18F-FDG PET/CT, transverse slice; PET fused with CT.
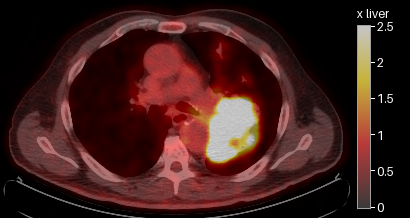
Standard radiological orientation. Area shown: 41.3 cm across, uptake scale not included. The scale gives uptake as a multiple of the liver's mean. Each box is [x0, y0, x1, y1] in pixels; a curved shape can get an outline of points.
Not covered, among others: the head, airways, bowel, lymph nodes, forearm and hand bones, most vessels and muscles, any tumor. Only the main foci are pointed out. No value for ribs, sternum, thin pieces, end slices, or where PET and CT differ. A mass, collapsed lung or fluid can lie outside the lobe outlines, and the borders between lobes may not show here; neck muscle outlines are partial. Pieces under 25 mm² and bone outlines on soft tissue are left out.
Thoracic level.
| Structure | Location | Uptake |
|---|---|---|
| left lower lobe | outline 265,123 276,124 275,133 264,153 255,162 242,171 230,174 216,173 207,167 206,163 212,168 225,167 253,153 262,139 262,133 255,128 | - |
| right lower lobe | [74, 115, 170, 176] | mean uptake 0.3 times the liver's |
| left upper lobe | outline 202,32 215,32 233,38 261,60 278,84 278,122 262,123 258,101 251,94 239,92 237,89 250,87 255,81 238,69 234,86 226,86 222,77 211,85 211,72 197,51 183,37 | mean uptake 0.3 times the liver's |
| right upper lobe | [70, 29, 166, 122] | mean uptake 0.2 times the liver's |
| aorta | [144, 44, 177, 75] and [183, 124, 212, 151] | mean uptake 0.8 times the liver's |
| pulmonary artery | outline 185,71 196,77 202,90 214,104 211,114 198,108 184,93 153,101 145,98 174,86 | mean uptake 0.8 times the liver's |
| left deep back muscles | [180, 180, 209, 195] | mean uptake 0.5 times the liver's |
| right deep back muscles | [142, 179, 172, 196] | mean uptake 0.5 times the liver's |
| left scapula | outline 307,134 311,137 311,141 305,149 298,149 292,152 274,167 271,167 277,160 292,151 298,145 301,138 | - |
| right scapula | outline 41,137 46,138 58,154 71,159 77,166 56,154 43,150 38,143 38,138 | - |
| sternum | [159, 22, 185, 32] | - |
| vertebrae (parts of two levels) | [155, 137, 193, 181] and [174, 182, 177, 193] | mean uptake 0.7 times the liver's |
| right ribs | [100, 31, 120, 46] and [68, 60, 83, 81] and [62, 104, 72, 132] and outline 83,154 88,155 120,181 112,181 100,176 84,160 | - |
| left ribs | [227, 29, 245, 42] and [262, 55, 279, 77] and [277, 106, 288, 137] and outline 263,158 267,160 265,164 252,177 241,181 233,181 237,174 245,171 | - |
Increased uptake in the chest, left of the midline, next to the left lower lobe and the aorta covers [197, 96, 258, 163] (peak above 2.5 times the liver's mean, the top of the scale).